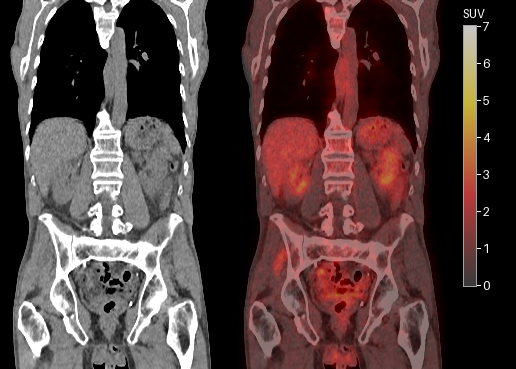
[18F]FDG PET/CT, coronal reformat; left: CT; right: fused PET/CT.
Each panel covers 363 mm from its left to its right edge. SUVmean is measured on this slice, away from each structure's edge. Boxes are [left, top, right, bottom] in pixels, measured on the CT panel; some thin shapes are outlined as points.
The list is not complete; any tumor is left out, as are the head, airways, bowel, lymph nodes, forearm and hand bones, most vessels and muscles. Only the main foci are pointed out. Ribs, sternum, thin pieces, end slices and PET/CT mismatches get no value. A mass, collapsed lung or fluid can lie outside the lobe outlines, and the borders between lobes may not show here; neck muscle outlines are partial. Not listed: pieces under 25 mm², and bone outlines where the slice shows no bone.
The plane lies in the middle of the trunk.
Left kidney [138, 154, 166, 186] and [134, 152, 137, 154]: SUVmean 2.8, above the liver. Right kidney, [52, 161, 72, 201], SUVmean 2.3, similar to the liver. The liver is at [30, 118, 86, 194], SUVmean 2.2. The left lower lobe is at [117, 0, 185, 151], SUVmean 0.4, well below the liver. The right lower lobe is at [29, 15, 105, 134], SUVmean 0.4, well below the liver. Right upper lobe, [44, 0, 90, 42], SUVmean 0.3, well below the liver. Pancreas at [160, 152, 167, 156]. Spleen [160, 125, 180, 153]: SUVmean 1.4, below the liver. The stomach is at [125, 118, 164, 149], SUVmean 2.3, similar to the liver. Aorta, [111, 28, 127, 124], SUVmean 1.5, below the liver. The left gluteus medius is at [167, 225, 197, 295], SUVmean 0.6. Right gluteus medius, [18, 225, 51, 302], SUVmean 0.8. Left gluteus minimus at outline 162,260 164,260 164,267 169,273 173,286 177,290 176,297 172,295 165,286 164,277 160,271. The right gluteus minimus is at [34, 285, 49, 299]. Left psoas, [122, 157, 147, 222], SUVmean 0.9. The left iliopsoas is at [145, 223, 163, 237]. The right psoas is at [71, 155, 90, 214], SUVmean 0.9. Right iliacus at [59, 223, 68, 229]. The left ilium, acetabulum and ischium are at outline 169,214 178,215 180,220 166,243 161,247 158,255 159,276 166,288 166,295 163,301 159,303 157,312 151,315 149,323 141,330 135,342 129,344 128,335 136,321 138,303 146,280 146,273 139,267 140,244 145,240 150,244 157,245 164,239 167,235, SUVmean 0.8. Right ilium, acetabulum and ischium, outline 41,214 51,214 51,220 55,223 55,226 72,236 70,238 70,254 72,255 73,267 67,273 67,278 75,300 77,321 86,335 84,344 77,342 73,335 67,332 64,317 54,306 51,299 51,288 56,280 57,255 50,230 38,218, SUVmean 0.9. Sacrum, [71, 236, 139, 267], SUVmean 1.3. Left femur, [167, 300, 196, 368] and [160, 300, 164, 306], SUVmean 0.5. Right femur [18, 302, 48, 357]: SUVmean 0.6. The left scapula is at outline 170,0 177,0 178,2 191,0 186,14 189,35 195,39 197,54 197,66 194,74 190,65 187,46 186,17 181,7, SUVmean 0.8. Right scapula: outline 40,0 44,2 55,1 43,6 34,22 28,65 21,78 21,60 28,50 34,19 41,8. Vertebrae (parts of 11 levels) [93, 0, 105, 3] and [110, 0, 121, 14] and [99, 7, 103, 12] and [96, 13, 114, 31] and [97, 32, 112, 46] and [101, 45, 106, 48] and [97, 109, 108, 117] and [93, 116, 119, 134] and [90, 133, 121, 154] and [90, 155, 122, 177] and [93, 180, 120, 194] and [87, 202, 102, 224] and [112, 204, 122, 216] and [90, 219, 97, 231] and [112, 219, 131, 233] and [98, 225, 100, 233]: SUVmean 1.8. Right ribs: [85, 0, 92, 1] and [45, 7, 55, 23] and [93, 7, 96, 16] and [38, 34, 43, 46] and [34, 56, 39, 66] and [31, 77, 36, 87] and [28, 99, 32, 113] and [26, 122, 29, 132] and [26, 144, 28, 158] and [31, 174, 34, 184]. Left ribs: [120, 0, 127, 5] and [167, 15, 175, 27] and [177, 39, 181, 53] and [179, 64, 183, 74] and [179, 84, 184, 98] and [182, 112, 186, 124] and [185, 133, 189, 145] and [184, 161, 187, 173] and [178, 185, 181, 194].